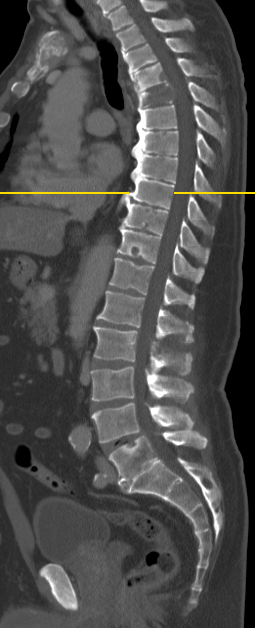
The yellow line on this side view shows where the following axial slice lies.
The slice is at T9.
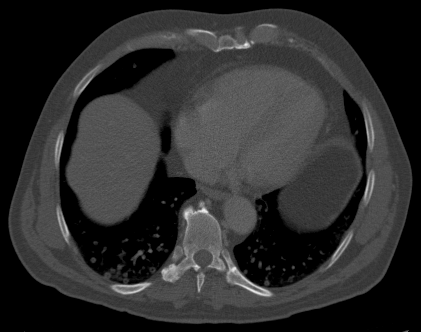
Axial CT, bone window.
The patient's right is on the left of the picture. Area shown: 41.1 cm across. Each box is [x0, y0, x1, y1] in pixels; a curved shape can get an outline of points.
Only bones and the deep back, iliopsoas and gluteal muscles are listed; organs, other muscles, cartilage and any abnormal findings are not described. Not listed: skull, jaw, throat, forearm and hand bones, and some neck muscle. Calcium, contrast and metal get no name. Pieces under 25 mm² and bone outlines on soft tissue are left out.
Anatomy:
- Part of T8: [196, 273, 203, 291]
- T9 vertebra: [169, 209, 229, 282]
- Left 6th rib: [363, 104, 373, 149]
- Left 7th rib: [365, 170, 374, 203]
- Left 8th rib: [325, 230, 353, 269]
- Left 9th rib: outline 223,249 248,281 265,288 273,295 266,297 255,294 234,283 228,265 222,257
- Right 6th rib: [74, 65, 100, 94]
- Right 7th rib: [55, 130, 62, 164]
- Right 8th rib: [57, 204, 68, 241]
- Right 9th rib: [109, 280, 155, 294] and [160, 247, 182, 280]
- Sternum: [211, 34, 245, 50]
- Left deep back muscles: [204, 276, 251, 306]
- Right deep back muscles: [152, 276, 194, 300]